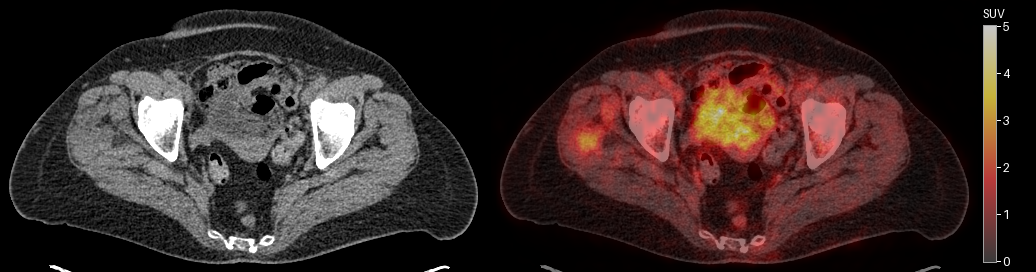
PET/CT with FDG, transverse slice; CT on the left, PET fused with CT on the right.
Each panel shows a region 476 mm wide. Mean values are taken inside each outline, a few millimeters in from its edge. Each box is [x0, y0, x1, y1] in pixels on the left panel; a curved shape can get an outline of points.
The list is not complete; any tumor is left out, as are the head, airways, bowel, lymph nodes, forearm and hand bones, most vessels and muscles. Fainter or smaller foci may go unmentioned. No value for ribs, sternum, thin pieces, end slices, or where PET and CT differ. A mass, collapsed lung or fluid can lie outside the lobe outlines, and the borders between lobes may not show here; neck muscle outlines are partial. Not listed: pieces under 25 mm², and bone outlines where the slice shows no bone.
The slice passes through the pelvis.
On this slice:
Urinary bladder: [208, 89, 252, 138]; peak SUV 5.0 in this picture
Left external iliac or femoral artery: [315, 75, 327, 86]
Right external iliac or femoral artery: [163, 69, 174, 80]
Left external iliac or femoral vein: [302, 81, 317, 100]
Right external iliac or femoral vein: [174, 80, 190, 97]
Left gluteus maximus: [283, 170, 396, 240]; SUVmean about 0.6
Right gluteus maximus: outline 100,167 139,173 184,193 201,213 205,237 198,239 179,220 165,212 101,188 89,172 89,169; SUVmean about 0.6
Left gluteus medius: [334, 107, 413, 177]; SUVmean about 0.8
Right gluteus medius: [69, 104, 164, 174]; SUVmean about 1.4
Left gluteus minimus: outline 369,101 378,106 376,126 370,137 353,154 343,159 362,128; SUVmean about 0.8
Right gluteus minimus: outline 115,100 124,101 128,119 153,152 141,148 112,122 109,110; SUVmean about 1.4
Left iliopsoas: [320, 76, 368, 100]; SUVmean about 0.9
Right iliopsoas: [126, 72, 177, 97]; SUVmean about 1.1
Left ilium and acetabulum: [309, 98, 354, 168]; SUVmean about 1.2
Right ilium and acetabulum: [138, 96, 184, 160]; SUVmean about 1.3
Sacrum: outline 209,230 220,233 226,239 234,236 259,241 267,235 273,235 273,241 266,245 259,243 253,251 247,245 241,248 235,244 229,248 220,237 211,237 208,234
On PET there is increased uptake at [220, 107, 233, 123], [243, 130, 248, 136] and [249, 127, 256, 132], in or next to the urinary bladder (highest among them: peak over SUV 5, where the scale ends).